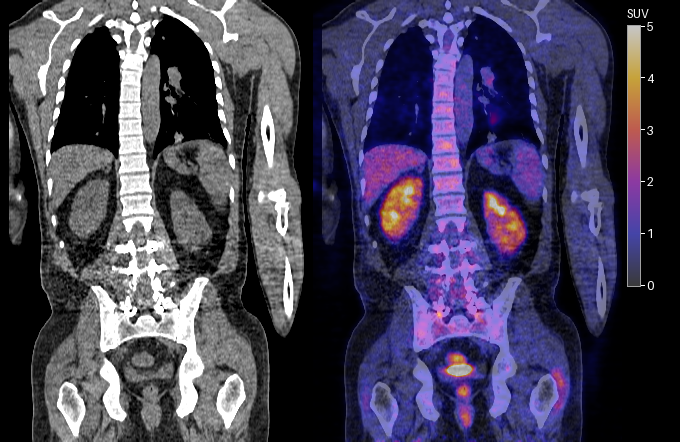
FDG PET/CT, coronal view; left: CT; right: fused PET/CT.
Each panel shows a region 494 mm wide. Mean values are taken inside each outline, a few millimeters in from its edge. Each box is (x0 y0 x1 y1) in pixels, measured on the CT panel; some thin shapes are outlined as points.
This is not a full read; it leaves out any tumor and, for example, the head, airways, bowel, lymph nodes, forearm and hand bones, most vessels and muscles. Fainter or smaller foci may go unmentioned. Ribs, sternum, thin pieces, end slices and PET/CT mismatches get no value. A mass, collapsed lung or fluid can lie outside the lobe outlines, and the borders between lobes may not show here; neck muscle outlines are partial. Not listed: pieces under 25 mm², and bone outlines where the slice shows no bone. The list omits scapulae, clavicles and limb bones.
The plane lies in the back part of the trunk.
| Structure | Location | Uptake |
|---|---|---|
| right adrenal gland | (103 165 110 173) | - |
| left kidney | (170 189 212 250) | SUVmean 3.1 |
| right kidney | (70 178 108 237) | SUVmean 3.5 |
| liver | (51 144 113 207) | SUVmean 2.0 |
| left lower lobe | (154 73 226 156) and (159 56 172 89) | SUVmean 0.5 |
| right lower lobe | (51 60 118 154) | SUVmean 0.6 |
| left upper lobe | (150 17 214 95) | SUVmean 0.4 |
| right upper lobe | (70 26 118 70) | SUVmean 0.4 |
| spleen | (196 140 228 198) and (162 146 189 173) | SUVmean 1.4 |
| aorta | (142 54 160 143) | SUVmean 1.1 |
| pulmonary artery | (169 69 179 83) | - |
| left deep back muscles | (139 0 158 18) | SUVmean 0.6 |
| right deep back muscles | (111 0 130 20) | SUVmean 0.5 |
| right gluteus maximus | (49 339 71 379) | SUVmean 0.7 |
| left gluteus medius | (198 287 250 370) | SUVmean 0.6 |
| right gluteus medius | (75 292 97 359) and (54 365 75 385) | SUVmean 0.7 |
| left gluteus minimus | (205 354 217 368) | - |
| left psoas | (154 212 175 269) | SUVmean 0.7 |
| right psoas | (109 206 120 244) | SUVmean 0.6 |
| left hip bone | (176 277 208 417) | SUVmean 1.1 |
| right hip bone | (91 287 116 351) and (100 358 125 420) | SUVmean 1.3 |
| sacrum | (114 294 178 344) | SUVmean 1.7 |
| vertebrae (parts of 17 levels) | (132 0 136 8) and (150 6 155 10) and (130 13 139 21) and (115 19 132 35) and (137 21 149 33) and (125 36 129 51) and (136 39 144 53) and (121 54 141 70) and (121 71 141 85) and (119 86 139 100) and (119 103 139 117) and (118 120 141 134) and (119 137 144 153) and (119 155 147 171) and (120 174 150 194) and (120 195 152 214) and (123 217 152 231) and (116 240 134 256) and (147 240 155 252) and (147 258 155 278) and (128 260 139 289) and (156 264 165 271) and (112 266 117 271) and (152 277 165 291) and (128 283 131 291) and (170 283 173 286) | SUVmean 1.8 |
| right ribs | (89 15 102 25) and (106 21 114 27) and (113 36 121 42) and (70 39 79 51) and (119 51 124 59) and (63 60 69 72) and (58 79 63 89) and (56 92 62 104) and (53 109 58 121) and (48 127 52 139) and (46 150 48 166) and (48 178 50 194) and (51 217 55 224) and (60 242 62 246) | - |
| left ribs | outline 161,7 166,7 176,17 186,19 187,21 191,22 197,31 194,31 186,23 184,23 179,18 176,18 172,14 161,12 159,10 and (151 21 157 25) and (144 37 149 46) and (205 43 212 53) and (144 54 146 59) and (213 62 218 72) and (215 79 221 89) and (216 94 223 106) and (218 110 224 121) and (224 129 229 143) and (229 155 234 168) and (230 187 233 201) | - |
Increased uptake in or close to the left kidney lies at (175 195 191 214) and (197 223 202 227); highest among them: peak above SUV 5, the top of the scale. Increased uptake in or close to the right kidney lies at (72 212 84 227), (75 202 78 205) and (80 184 100 203); brightest of these: peak above SUV 5, the top of the scale.
There is increased uptake at (134 363 158 375) and (141 356 146 359) (highest among them: peak above SUV 5, the top of the scale).